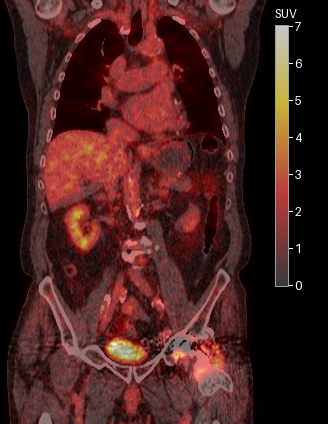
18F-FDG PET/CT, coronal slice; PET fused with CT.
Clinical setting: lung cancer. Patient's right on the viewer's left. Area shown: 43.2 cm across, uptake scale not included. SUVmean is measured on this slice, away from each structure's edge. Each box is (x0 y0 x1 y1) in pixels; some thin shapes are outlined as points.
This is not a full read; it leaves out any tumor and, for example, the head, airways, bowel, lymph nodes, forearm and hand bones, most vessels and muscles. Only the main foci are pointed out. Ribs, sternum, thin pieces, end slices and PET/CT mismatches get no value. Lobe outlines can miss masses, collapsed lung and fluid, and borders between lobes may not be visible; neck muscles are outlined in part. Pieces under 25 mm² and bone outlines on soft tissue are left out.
The plane lies in the middle of the trunk.
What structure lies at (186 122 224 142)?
Left lower lobe.
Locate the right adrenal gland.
At (99 193 105 198).
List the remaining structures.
Left iliac artery: (153 298 163 309)
Left atrium: (122 90 174 128); SUVmean 2.1
Right atrium: (110 122 128 130); SUVmean 2.0
Pancreas: (161 176 190 190); SUVmean 1.4
Aorta: (123 171 140 217) and (141 38 163 53); SUVmean 2.4
Right middle lobe: (56 92 108 121); SUVmean 0.7
Left humerus: (209 0 234 14); SUVmean 0.6
Left kidney: (174 203 199 232)
Right iliac vein: outline 119,274 122,276 121,294 107,325 100,329 101,319 108,309 115,281; SUVmean 2.2
Inferior vena cava: outline 109,124 111,129 120,133 126,133 129,128 133,129 133,138 125,144 122,150 123,153 113,161 117,171 117,181 114,196 111,200 109,200 108,191 103,185 103,174 113,164 108,143 106,142; SUVmean 2.4
Right gluteus medius: (18 308 37 354); SUVmean 0.9
Left femur: (194 353 232 397) and (181 341 190 352) and (213 420 219 423); SUVmean 1.3
Left external iliac or femoral vein: (158 332 165 342)
Right femur: (38 411 51 423)
Left upper lobe: (157 17 219 121); SUVmean 0.7
Right iliac artery: (101 295 109 314)
Pulmonary artery: (115 62 166 91); SUVmean 2.1
Right lower lobe: (52 118 103 136); SUVmean 0.5
Portal and splenic vein: (83 171 89 177)
Urinary bladder: (106 338 146 363); peak above SUV 7, the top of the scale
Left ventricle: (169 114 174 125)
Left thyroid lobe: (141 2 145 18)
Right kidney: (64 204 100 249); SUVmean 3.4
Left iliac vein: (134 276 152 295); SUVmean 1.6
Left clavicle: (168 0 177 5)
Right upper lobe: (60 21 121 97); SUVmean 0.7
Left iliopsoas: (159 257 213 329) and (191 383 198 397); SUVmean 0.8
Right clavicle: (92 0 100 8); SUVmean 0.8
Right hip bone: outline 45,276 51,278 53,292 74,330 78,346 85,347 89,343 93,343 99,347 103,355 107,356 115,364 128,366 130,368 129,382 125,382 107,367 97,369 77,355 68,354 61,344 60,330 56,324 54,313 47,300 38,292 38,285; SUVmean 1.0
Right ribs: (87 19 99 27) and (75 34 84 42) and (65 53 70 61) and (59 73 64 82) and (54 90 58 98) and (51 107 55 119) and (46 128 52 142) and (40 154 44 166) and (38 180 42 188) and (40 203 44 209)
Left external iliac or femoral artery: (162 328 169 337)
Vertebrae (parts of two levels): (134 221 145 230) and (140 236 146 243) and (125 240 135 245) and (126 250 149 262) and (133 266 141 267)
Left gluteus medius: (222 287 234 333); SUVmean 1.1
Right iliopsoas: outline 106,270 110,275 107,286 102,293 102,301 99,306 94,333 91,339 86,342 80,342 75,328 68,320 59,303 56,293 62,296 71,310 81,310 90,293 100,284 and (54 368 75 393); SUVmean 0.8
Liver: (44 129 112 211) and (114 152 126 175); SUVmean 2.6
Left gluteus minimus: (211 302 221 335); SUVmean 0.7
Left adrenal gland: (148 182 166 194)
Stomach: (141 139 191 175); SUVmean 1.1
Right humerus: (35 0 61 18); SUVmean 0.8
Right gluteus minimus: (40 298 55 350); SUVmean 1.0
Left hip bone: outline 219,268 223,268 229,276 229,280 210,308 206,325 212,330 212,335 208,335 205,339 189,342 186,354 179,354 175,363 171,365 167,365 165,361 159,359 146,376 140,382 136,382 134,380 134,366 142,366 152,360 164,348 164,343 188,324 211,294; SUVmean 0.9 outside the focus
Left ribs: (172 17 183 23) and (190 30 198 38) and (202 49 208 57) and (209 69 213 76) and (214 86 219 97) and (218 105 224 115) and (222 124 227 136) and (228 148 231 158) and (227 173 231 181) and (226 199 229 207)
Myocardium: (169 111 183 130); SUVmean 1.6
Left psoas: (152 221 160 234)
On PET there is increased uptake at (72 221 78 234), (73 210 81 217) and (81 238 86 247), in or next to the right kidney (brightest of these: peak SUV 5.2 in this picture).
A focus of increased uptake lies at the edge of the left hip bone, at (174 353 182 357); peak SUV 5.7 in this picture.